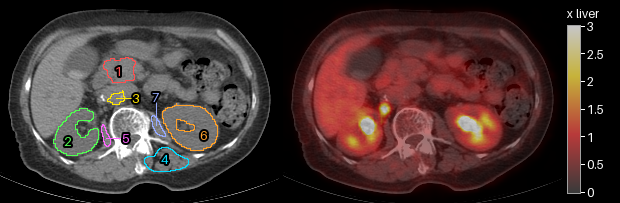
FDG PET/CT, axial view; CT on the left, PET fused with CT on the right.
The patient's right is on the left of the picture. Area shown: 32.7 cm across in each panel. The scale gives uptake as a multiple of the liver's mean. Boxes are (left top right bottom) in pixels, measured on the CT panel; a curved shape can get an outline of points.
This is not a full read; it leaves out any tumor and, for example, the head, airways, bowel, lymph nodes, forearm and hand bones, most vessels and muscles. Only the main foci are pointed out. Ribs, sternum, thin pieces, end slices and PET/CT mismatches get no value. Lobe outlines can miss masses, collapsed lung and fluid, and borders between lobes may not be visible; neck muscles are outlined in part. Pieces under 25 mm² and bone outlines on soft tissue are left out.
Abdominal level.
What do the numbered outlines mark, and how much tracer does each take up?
1: pancreas, mean uptake 0.7 times the liver's
2: right kidney, mean uptake 1.4 times the liver's
3: aorta
4: left deep back muscles, mean uptake 0.3 times the liver's
5: right psoas
6: left kidney, mean uptake 1.4 times the liver's
7: left psoas
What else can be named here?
Gallbladder: (63 47 96 78); mean uptake 0.2 times the liver's
Liver: (30 35 89 137); mean uptake on this slice 1.0 times the whole liver's mean
Stomach: (117 40 160 59); mean uptake 0.4 times the liver's
Inferior vena cava: (102 83 132 98)
Right deep back muscles: (78 157 133 179); mean uptake 0.4 times the liver's
Vertebrae (parts of two levels): (99 108 166 158) and (137 145 145 152) and (123 149 130 156) and (135 164 144 173); mean uptake 0.5 times the liver's
Right ribs: (26 79 29 90) and (33 129 43 143) and (60 157 72 163)
Left ribs: (252 94 255 107) and (223 139 236 148) and (194 153 204 157)
Increased uptake in or close to the left kidney lies at (174 116 198 140) and (200 117 206 123); brightest of these: peak above 3 times the liver's mean, the top of the scale. Increased uptake in or close to the right kidney lies at (67 139 72 143), (76 116 92 139) and (97 104 105 114); highest among them: peak above 3 times the liver's mean, the top of the scale.